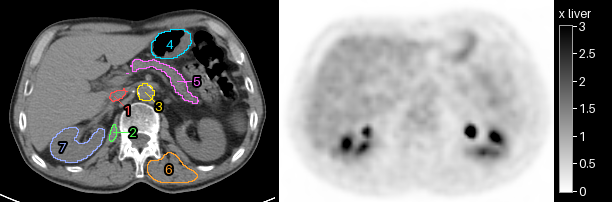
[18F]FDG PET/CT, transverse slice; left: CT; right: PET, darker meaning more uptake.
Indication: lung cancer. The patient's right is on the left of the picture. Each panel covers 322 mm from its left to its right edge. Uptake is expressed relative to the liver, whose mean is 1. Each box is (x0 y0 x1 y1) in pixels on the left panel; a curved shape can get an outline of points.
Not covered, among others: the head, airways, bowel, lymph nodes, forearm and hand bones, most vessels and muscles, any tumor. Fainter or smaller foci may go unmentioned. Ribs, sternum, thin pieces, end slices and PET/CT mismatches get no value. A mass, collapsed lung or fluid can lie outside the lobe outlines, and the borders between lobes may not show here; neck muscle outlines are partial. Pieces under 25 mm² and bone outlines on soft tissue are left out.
Abdomen.
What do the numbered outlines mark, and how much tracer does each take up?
1: inferior vena cava
2: right psoas
3: aorta, mean uptake 0.8 times the liver's
4: stomach, mean uptake 0.6 times the liver's
5: pancreas, mean uptake 0.7 times the liver's
6: left deep back muscles, mean uptake 0.5 times the liver's
7: right kidney, mean uptake 1.8 times the liver's
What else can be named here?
Left kidney: (176 118 225 160); mean uptake 1.7 times the liver's
Liver: (28 32 157 150); here 1.0 times the whole liver's mean
Spleen: (235 119 243 131)
Portal and splenic vein: (111 76 125 85)
Right deep back muscles: (81 158 132 182); mean uptake 0.4 times the liver's
Left psoas: (162 120 167 136)
Vertebrae (parts of two levels): (119 103 159 159) and (127 147 151 177); mean uptake 0.9 times the liver's
Right ribs: (24 81 31 95) and (19 113 24 130) and (32 155 45 167) and (67 167 81 171)
Left ribs: (238 58 244 63) and (246 78 253 92) and (250 113 257 128) and (232 150 243 161) and (197 167 212 170)
On PET there is increased uptake at (186 125 196 137), (200 149 210 154) and (210 130 223 144), in or next to the left kidney (highest among them: peak over 3 x liver, where the scale ends). On PET there is increased uptake at (62 136 73 151), (78 142 89 152) and (83 127 90 137), in or next to the right kidney (highest among them: peak over 3 x liver, where the scale ends).